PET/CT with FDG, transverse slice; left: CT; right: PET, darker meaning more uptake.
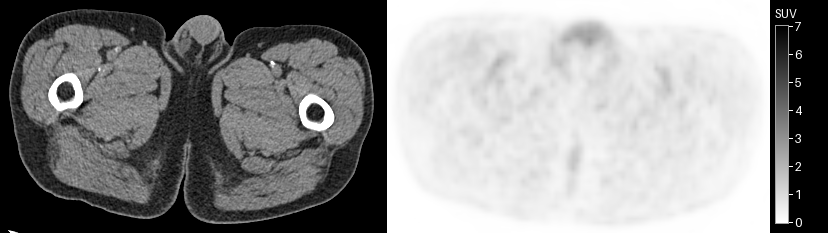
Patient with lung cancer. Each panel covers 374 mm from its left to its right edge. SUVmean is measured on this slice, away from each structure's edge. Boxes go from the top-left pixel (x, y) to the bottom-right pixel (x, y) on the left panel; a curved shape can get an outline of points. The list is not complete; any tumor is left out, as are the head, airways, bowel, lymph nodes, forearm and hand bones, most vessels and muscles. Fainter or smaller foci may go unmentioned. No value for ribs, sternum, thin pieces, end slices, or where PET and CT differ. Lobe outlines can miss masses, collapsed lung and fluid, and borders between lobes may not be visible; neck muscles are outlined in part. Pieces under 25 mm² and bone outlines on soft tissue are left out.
Upper thighs.
Left gluteus maximus (232, 149) to (324, 205): mean SUV 0.5. Right gluteus maximus, (52, 129) to (141, 198), mean SUV 0.6. The left femur is at (299, 94) to (333, 130), mean SUV 0.5. Right femur (48, 73) to (82, 110): mean SUV 0.6.